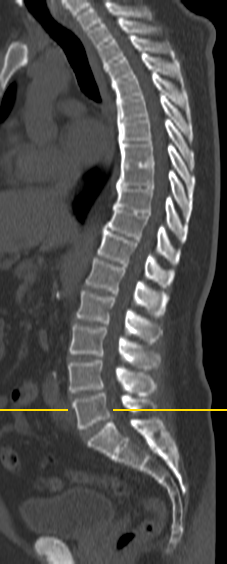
Sagittal CT along the spine; the yellow line, broken over the vertebra, marks the level of the next picture.
The slice is at L5.
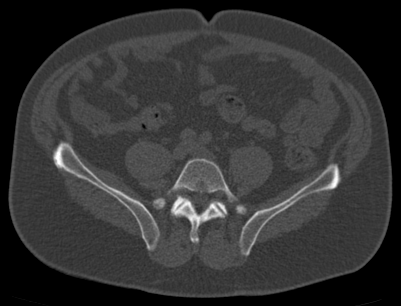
Axial CT, bone window.
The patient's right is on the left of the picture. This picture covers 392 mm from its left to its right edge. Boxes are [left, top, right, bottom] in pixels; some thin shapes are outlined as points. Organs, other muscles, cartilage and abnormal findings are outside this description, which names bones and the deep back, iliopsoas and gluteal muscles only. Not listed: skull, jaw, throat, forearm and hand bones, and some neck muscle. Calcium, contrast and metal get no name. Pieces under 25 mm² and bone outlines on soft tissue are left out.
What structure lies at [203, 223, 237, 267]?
Left deep back muscles.
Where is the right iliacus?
Outline 93,166 105,169 122,178 133,189 133,193 127,193 107,184 93,170.
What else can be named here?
Left psoas: [229, 146, 269, 188]
Sacrum: [154, 197, 165, 208] and [235, 205, 245, 213] and [173, 198, 182, 209] and [217, 203, 225, 213]
Right deep back muscles: [158, 217, 189, 264]
Left iliacus: [263, 175, 311, 204]
Right psoas: [126, 142, 171, 187]
Right ilium: outline 61,140 68,142 80,161 104,183 145,206 159,229 154,250 147,248 137,219 116,197 55,165 53,149
L5 vertebra: [172, 158, 236, 201] and outline 187,200 198,215 212,203 223,215 223,218 217,216 200,222 196,231 197,241 194,242 190,239 190,220 186,216 175,216 177,209
Left gluteus medius: [260, 192, 330, 241]
Left ilium: outline 331,163 336,163 339,168 340,181 336,187 309,194 275,214 262,226 248,254 241,254 238,242 247,220 260,209 283,202 313,182
Right gluteus medius: outline 63,175 71,175 119,203 133,217 136,231 130,233 87,210 67,193 61,181